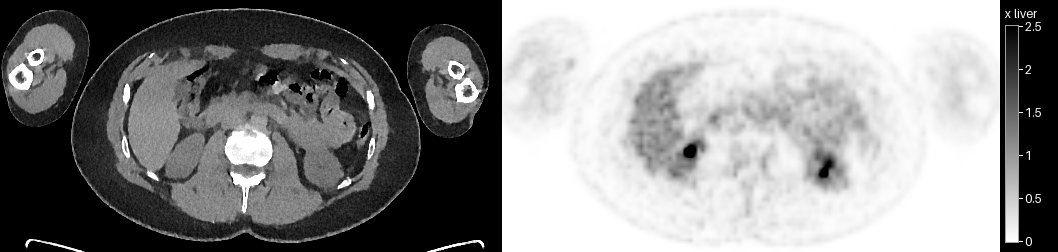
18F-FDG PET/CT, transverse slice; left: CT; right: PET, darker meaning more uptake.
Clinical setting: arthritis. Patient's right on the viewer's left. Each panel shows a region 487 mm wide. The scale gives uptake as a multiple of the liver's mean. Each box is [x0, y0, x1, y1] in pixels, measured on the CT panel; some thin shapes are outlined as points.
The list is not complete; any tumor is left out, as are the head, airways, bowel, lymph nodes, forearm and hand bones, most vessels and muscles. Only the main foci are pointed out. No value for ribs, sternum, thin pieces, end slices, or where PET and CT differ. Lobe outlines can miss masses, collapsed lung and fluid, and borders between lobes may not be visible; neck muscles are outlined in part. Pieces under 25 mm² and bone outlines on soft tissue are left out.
The slice passes through the abdomen.
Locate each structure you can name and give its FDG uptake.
Left kidney [304, 152, 341, 186]: mean uptake 1.5 times the liver's. Right kidney, [167, 135, 203, 177], mean uptake 1.9 times the liver's. Liver [129, 61, 201, 169]: here 1.0 times the whole liver's mean. Pancreas, [216, 93, 248, 109], mean uptake 0.5 times the liver's. Aorta: [250, 112, 268, 124]. The inferior vena cava is at [222, 113, 241, 126]. Left deep back muscles, [251, 185, 314, 223], mean uptake 0.2 times the liver's. Right deep back muscles, [175, 184, 240, 219], mean uptake 0.2 times the liver's. Left psoas, [274, 136, 294, 176], mean uptake 0.1 times the liver's. Right psoas, [200, 134, 223, 172], mean uptake 0.2 times the liver's. Vertebra, [224, 138, 272, 164] and outline 232,175 245,179 263,176 257,184 252,184 248,188 244,212 241,210 242,188 240,184 233,181, mean uptake 0.5 times the liver's. Right ribs at [123, 85, 128, 102] and [121, 137, 130, 158] and [147, 173, 159, 181]. Left ribs: [368, 93, 373, 109] and [368, 139, 374, 159] and [337, 179, 350, 189].
Increased uptake in or close to the left kidney lies at [317, 159, 330, 177]; peak above 2.5 times the liver's mean, the top of the scale. Increased uptake in or close to the right kidney lies at [181, 144, 194, 157]; peak above 2.5 times the liver's mean, the top of the scale.